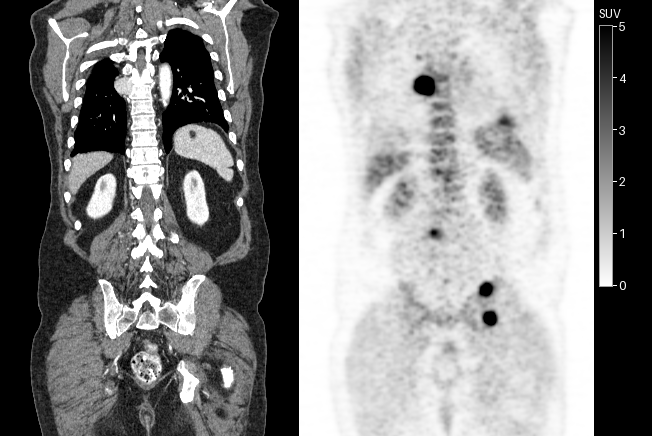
FDG PET/CT, coronal view; CT on the left, PET in inverted gray scale on the right.
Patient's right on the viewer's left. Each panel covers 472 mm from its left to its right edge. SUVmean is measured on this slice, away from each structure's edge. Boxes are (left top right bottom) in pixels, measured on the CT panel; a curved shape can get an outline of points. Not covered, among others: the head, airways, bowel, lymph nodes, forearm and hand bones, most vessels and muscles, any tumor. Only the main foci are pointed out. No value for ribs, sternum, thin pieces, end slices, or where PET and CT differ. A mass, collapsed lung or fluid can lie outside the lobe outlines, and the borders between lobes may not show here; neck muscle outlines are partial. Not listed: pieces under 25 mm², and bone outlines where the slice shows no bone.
The plane lies in the back part of the trunk.
On this slice:
- Left kidney: (183 170 207 225); SUVmean 2.2
- Right kidney: (86 173 116 218); SUVmean 2.0
- Liver: (68 151 113 194); SUVmean 2.4
- Left lower lobe: (159 32 227 152); SUVmean 0.5 away from the focus
- Right lower lobe: (71 58 125 154); SUVmean 0.7
- Left upper lobe: outline 173,28 181,28 193,33 201,39 204,46 180,33 169,31
- Spleen: (173 124 233 180); SUVmean 1.9
- Aorta: (159 63 171 107); SUVmean 1.5
- Left deep back muscles: (155 244 184 280) and (142 0 161 32); SUVmean 0.8
- Right deep back muscles: (106 247 139 296) and (115 7 135 40); SUVmean 0.8
- Left gluteus maximus: (225 312 251 372) and (204 397 240 435); SUVmean 0.9
- Right gluteus maximus: (48 296 108 435); SUVmean 0.8
- Left gluteus medius: (195 281 222 340) and (220 335 231 344); SUVmean 0.9
- Right gluteus medius: (91 285 102 318); SUVmean 0.9
- Left psoas: (164 196 172 218)
- Left ilium: (177 274 204 333); SUVmean 1.7 away from the foci
- Left ischium: (178 360 198 402); SUVmean 1.1
- Right ilium: (98 279 121 337); SUVmean 1.6
- Right ischium: (106 388 111 392)
- Sacrum: (117 292 179 334); SUVmean 1.7
- Left femur: (221 368 233 386)
- Left scapula: outline 230,0 237,0 224,17 232,92 228,91 227,88 230,74 225,50 224,26 218,15 205,10 205,4 209,1 212,1 214,8 221,9; SUVmean 1.2
- Right scapula: outline 49,18 53,18 65,38 69,39 76,34 87,33 73,38 67,46 67,58 64,63 66,100 64,100 62,91 62,68 66,46 50,25
- Vertebrae (parts of 17 levels): (136 6 140 12) and (137 18 141 23) and (157 21 160 27) and (135 28 146 37) and (129 37 157 52) and (119 38 127 44) and (145 47 150 68) and (125 50 135 60) and (131 69 151 82) and (129 84 150 98) and (131 99 153 113) and (131 114 155 128) and (131 131 157 145) and (131 148 160 162) and (131 165 158 182) and (149 184 161 198) and (131 186 143 197) and (131 208 141 219) and (154 208 160 219) and (131 223 140 237) and (156 225 165 239) and (141 228 144 237) and (118 232 120 235) and (169 232 177 241) and (135 236 158 256) and (131 248 134 257) and (159 250 163 257) and (140 256 151 270) and (139 275 156 287); SUVmean 2.4 outside the focus
- Right ribs: outline 115,39 117,42 114,45 103,46 86,52 94,44 101,43 102,41 112,41 and (111 53 124 62) and (80 61 93 70) and (123 64 130 73) and (76 79 83 88) and (74 98 81 106) and (71 116 76 127) and (68 137 73 147) and (126 149 128 155) and (64 160 69 170) and (127 168 130 176) and (64 193 69 202) and (74 221 80 229)
- Left ribs: (166 17 197 27) and (159 34 165 42) and (203 34 212 43) and (152 50 158 58) and (211 52 217 60) and (150 65 153 75) and (215 71 221 79) and (218 89 224 100) and (225 110 230 121) and (229 133 235 143) and (159 150 160 154) and (238 160 242 169) and (161 167 163 174) and (238 198 241 205)
Focal uptake in the chest, right of the midline, next to the right lower lobe and the spine, at (114 74 135 95): peak above SUV 5, the top of the scale. A focus of increased uptake lies at the edge of the left ilium, at (184 311 196 324); peak above SUV 5, the top of the scale. A focus of increased uptake lies at the edge of the left ilium, at (180 282 193 296); peak above SUV 5, the top of the scale. There is a focus of increased uptake in the spine (peak above SUV 5, the top of the scale), at (132 230 137 234). A focus of increased uptake lies at the edge of the left lower lobe, at (202 118 209 122); peak SUV 4.2 in this picture.